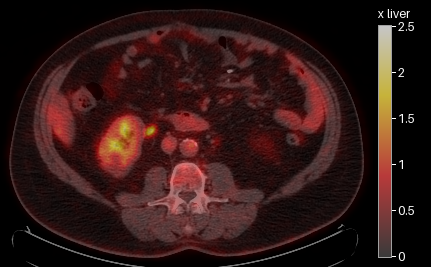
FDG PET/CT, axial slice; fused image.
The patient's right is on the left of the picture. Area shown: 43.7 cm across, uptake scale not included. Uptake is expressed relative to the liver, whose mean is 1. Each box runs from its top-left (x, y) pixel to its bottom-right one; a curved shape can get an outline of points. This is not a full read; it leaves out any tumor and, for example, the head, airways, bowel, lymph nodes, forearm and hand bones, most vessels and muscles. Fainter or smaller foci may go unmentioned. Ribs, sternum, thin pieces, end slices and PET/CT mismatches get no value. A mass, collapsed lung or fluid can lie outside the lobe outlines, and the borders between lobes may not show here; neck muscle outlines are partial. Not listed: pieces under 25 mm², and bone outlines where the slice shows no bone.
Abdominal level.
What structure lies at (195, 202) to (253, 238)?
Left deep back muscles, mean uptake 0.2 times the liver's.
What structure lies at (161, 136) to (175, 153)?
Inferior vena cava, mean uptake 0.8 times the liver's.
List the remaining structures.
Right psoas: (145, 168) to (165, 197); mean uptake 0.3 times the liver's
Aorta: (179, 138) to (197, 157); mean uptake 0.8 times the liver's
Vertebrae (parts of two levels): outline (186, 162) (194, 164) (203, 175) (203, 193) (206, 196) (227, 200) (208, 201) (208, 212) (201, 211) (194, 201) (188, 206) (183, 202) (179, 203) (171, 213) (168, 213) (165, 204) (149, 205) (149, 202) (169, 194) (174, 168) and (192, 205) to (199, 212) and (177, 208) to (181, 212); mean uptake 0.7 times the liver's
Left psoas: (207, 163) to (233, 194); mean uptake 0.2 times the liver's
Liver: (48, 94) to (74, 144); here 0.7 times the whole liver's mean
Right kidney: (98, 115) to (145, 176); mean uptake 1.0 times the liver's
Right deep back muscles: (124, 208) to (182, 240); mean uptake 0.2 times the liver's